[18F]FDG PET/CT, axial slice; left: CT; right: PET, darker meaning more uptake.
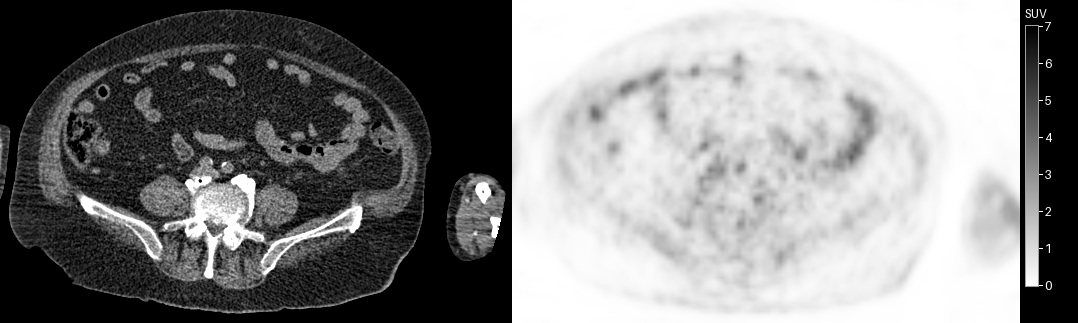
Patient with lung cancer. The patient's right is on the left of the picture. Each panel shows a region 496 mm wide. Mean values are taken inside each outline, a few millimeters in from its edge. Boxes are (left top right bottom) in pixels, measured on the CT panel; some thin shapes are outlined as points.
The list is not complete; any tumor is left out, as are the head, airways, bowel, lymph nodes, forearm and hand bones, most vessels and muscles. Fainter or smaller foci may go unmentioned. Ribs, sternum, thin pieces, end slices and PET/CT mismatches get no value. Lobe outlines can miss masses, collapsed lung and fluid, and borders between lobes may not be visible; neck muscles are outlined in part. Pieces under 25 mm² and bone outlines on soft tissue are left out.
Level of the iliac crests.
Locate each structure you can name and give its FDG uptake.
Left common iliac artery: (222 161 233 174). The right common iliac artery is at (199 156 212 169). The left common iliac vein is at (205 168 219 177). Right common iliac vein: (191 167 204 177). Left deep back muscles, (217 252 256 287), SUVmean 1.1. Right deep back muscles, (165 239 204 280), SUVmean 1.1. The left gluteus medius is at (280 233 347 266), SUVmean 0.7. Right gluteus medius (96 219 141 249): SUVmean 0.9. Left psoas (256 185 295 224): SUVmean 1.2. Right psoas (140 176 186 214): SUVmean 1.1. Left ilium, outline 354,202 361,205 361,220 353,232 334,230 294,243 276,259 270,271 262,274 260,261 273,242 326,224, SUVmean 1.5. Right ilium, outline 77,195 87,196 117,213 149,225 161,244 159,260 148,254 147,247 132,229 101,215 90,214 83,209, SUVmean 1.4. Vertebrae (parts of two levels) outline 200,196 204,196 205,198 212,199 214,204 216,202 219,205 224,204 224,206 229,208 234,215 238,215 238,217 236,218 235,221 236,224 243,225 247,230 255,231 256,233 259,233 260,235 263,236 263,240 261,241 253,240 252,238 244,238 243,240 239,242 238,246 233,247 234,246 233,239 229,235 225,234 224,232 225,228 228,226 227,223 216,223 215,221 212,220 204,220 203,223 204,226 206,227 207,232 213,238 215,238 216,236 219,236 216,239 215,249 213,250 213,254 212,255 212,275 210,277 207,277 205,275 205,272 207,271 207,267 208,266 208,241 207,240 208,236 207,235 207,230 206,229 204,230 201,229 193,230 189,235 187,235 187,233 185,232 185,228 184,227 177,227 176,229 165,229 165,224 167,224 168,222 183,221 184,219 193,218 196,215 196,211 194,210 194,202 198,202 and (224 236 232 247): SUVmean 1.7.